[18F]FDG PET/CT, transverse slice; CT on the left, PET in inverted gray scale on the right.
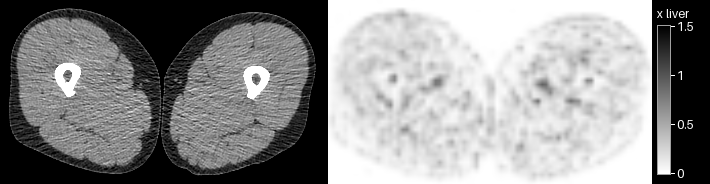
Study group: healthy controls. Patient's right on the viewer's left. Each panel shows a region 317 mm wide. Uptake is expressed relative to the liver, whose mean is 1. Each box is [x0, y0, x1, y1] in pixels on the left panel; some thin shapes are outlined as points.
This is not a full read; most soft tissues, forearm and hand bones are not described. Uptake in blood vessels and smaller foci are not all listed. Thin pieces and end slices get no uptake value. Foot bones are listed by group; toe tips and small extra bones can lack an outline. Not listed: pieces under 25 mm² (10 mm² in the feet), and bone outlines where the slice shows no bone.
Thighs.
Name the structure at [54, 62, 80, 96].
Right femur, about 0.2 x liver.
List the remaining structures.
Left femur: [243, 65, 269, 98]; about 0.2 x liver